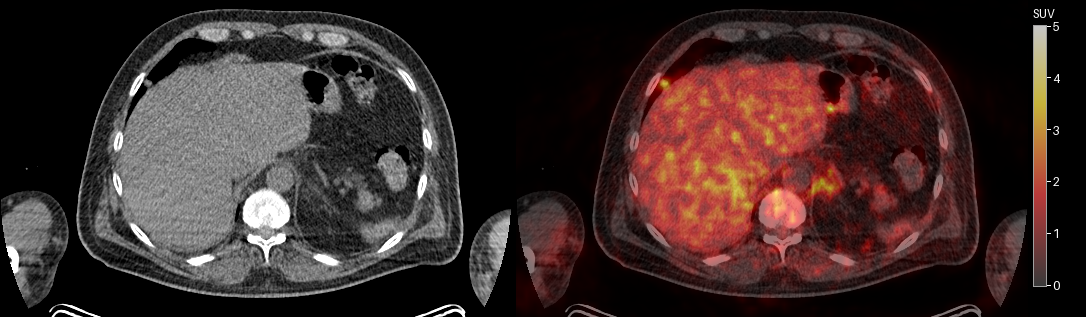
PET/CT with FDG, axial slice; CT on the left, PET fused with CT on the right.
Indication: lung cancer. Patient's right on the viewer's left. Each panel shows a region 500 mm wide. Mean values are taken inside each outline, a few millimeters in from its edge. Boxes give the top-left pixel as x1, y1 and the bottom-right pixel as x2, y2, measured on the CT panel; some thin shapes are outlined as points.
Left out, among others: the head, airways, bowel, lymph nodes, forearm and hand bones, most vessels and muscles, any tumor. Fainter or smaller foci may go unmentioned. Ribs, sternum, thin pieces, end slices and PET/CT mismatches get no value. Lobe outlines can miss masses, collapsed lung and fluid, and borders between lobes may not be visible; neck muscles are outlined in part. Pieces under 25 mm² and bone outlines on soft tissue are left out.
Level of the lung bases and upper abdomen.
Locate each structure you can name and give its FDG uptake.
| Structure | Location | Uptake |
|---|---|---|
| liver | x1=121 y1=61 x2=311 y2=245 | SUVmean 1.9 |
| right middle lobe | outline 189,38 205,41 214,47 191,51 177,61 173,70 164,68 151,74 178,43 | - |
| pancreas | x1=360 y1=191 x2=373 y2=207 | - |
| spleen | x1=358 y1=217 x2=397 y2=244 | SUVmean 1.2 |
| stomach | x1=301 y1=69 x2=342 y2=113 | SUVmean 0.9; in or next to it: peak SUV 4.3 in this picture |
| aorta | x1=266 y1=167 x2=293 y2=191 | SUVmean 0.9 |
| inferior vena cava | x1=231 y1=160 x2=248 y2=177 | SUVmean 2.2 |
| portal and splenic vein | x1=343 y1=178 x2=353 y2=188 | - |
| left deep back muscles | x1=272 y1=246 x2=328 y2=279 | SUVmean 0.9 |
| right deep back muscles | x1=203 y1=248 x2=260 y2=281 | SUVmean 0.6 |
| right humerus | x1=7 y1=247 x2=18 y2=269 | - |
| vertebra | x1=242 y1=190 x2=289 y2=227 and outline 279,236 283,236 284,241 273,244 269,248 268,258 258,244 247,239 249,237 260,237 269,240 272,237 | - |
| right ribs | x1=129 y1=74 x2=143 y2=96 and x1=115 y1=132 x2=122 y2=150 and x1=114 y1=174 x2=120 y2=196 and x1=131 y1=225 x2=153 y2=247 and x1=188 y1=254 x2=213 y2=264 | - |
| left ribs | x1=398 y1=71 x2=416 y2=91 and x1=423 y1=129 x2=430 y2=148 and x1=418 y1=175 x2=425 y2=199 and x1=378 y1=234 x2=400 y2=251 and x1=314 y1=254 x2=336 y2=264 | - |